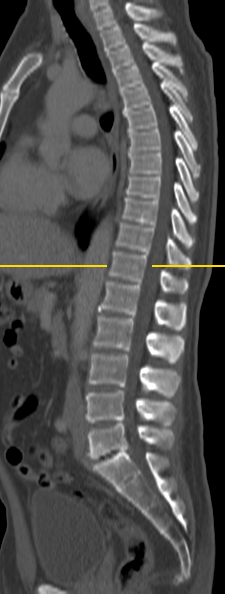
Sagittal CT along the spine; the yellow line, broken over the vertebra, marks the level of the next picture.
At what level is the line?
The slice is at T12.
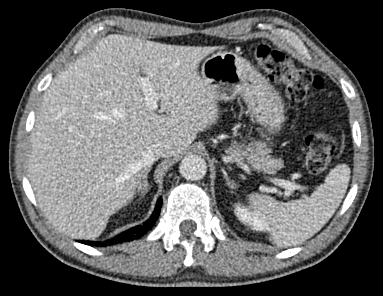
CT, axial slice, soft-tissue window.
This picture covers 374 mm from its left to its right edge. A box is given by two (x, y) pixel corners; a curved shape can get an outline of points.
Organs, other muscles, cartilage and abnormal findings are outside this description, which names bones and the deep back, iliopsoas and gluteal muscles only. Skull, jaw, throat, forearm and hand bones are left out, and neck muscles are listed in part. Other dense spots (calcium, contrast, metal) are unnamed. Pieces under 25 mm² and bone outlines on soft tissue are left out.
Anatomy:
Part of T11: (183, 242)-(192, 264)
T12: (163, 184)-(214, 250)
Left rib 8: (341, 79)-(352, 97)
Left rib 9: (353, 121)-(360, 144)
Left rib 10: (343, 184)-(357, 212)
Left rib 11: (278, 248)-(300, 257)
Left rib 12: (211, 218)-(225, 238)
Right rib 8: (38, 74)-(51, 89)
Right rib 9: (27, 111)-(34, 129)
Right rib 10: (22, 178)-(34, 203)
Right rib 11: (73, 242)-(100, 254)
Right rib 12: (147, 219)-(164, 240)
Left paraspinal muscles: (196, 245)-(268, 274)
Right paraspinal muscles: (110, 244)-(183, 272)